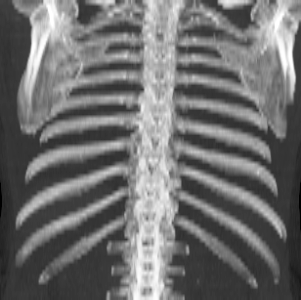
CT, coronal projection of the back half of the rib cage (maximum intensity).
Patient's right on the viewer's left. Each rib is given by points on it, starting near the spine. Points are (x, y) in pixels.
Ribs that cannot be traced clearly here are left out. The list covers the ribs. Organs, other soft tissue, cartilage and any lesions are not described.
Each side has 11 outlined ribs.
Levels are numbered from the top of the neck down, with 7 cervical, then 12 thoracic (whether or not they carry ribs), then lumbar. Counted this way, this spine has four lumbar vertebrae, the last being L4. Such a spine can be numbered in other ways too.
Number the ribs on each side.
Right 1st rib: (135, 7) (114, 9)
Left 1st rib: (193, 10) (213, 14)
Right 2nd rib: (132, 20) (112, 20)
Left 2nd rib: (191, 23) (211, 24) (231, 31)
Right 3rd rib: (130, 40) (110, 35)
Left 3rd rib: (188, 41) (209, 43)
Right 4th rib: (129, 55) (109, 58)
Left 4th rib: (188, 59) (208, 61) (229, 68)
Right 5th rib: (129, 74) (108, 76) (87, 80)
Left 5th rib: (187, 78) (208, 80) (229, 85)
Right 6th rib: (128, 98) (107, 99) (86, 101)
Left 6th rib: (186, 101) (207, 104) (227, 110)
Right 7th rib: (126, 119) (104, 121) (83, 124)
Left 7th rib: (184, 124) (204, 130) (224, 134)
Right 8th rib: (124, 143) (102, 147) (81, 153)
Left 8th rib: (181, 147) (202, 155) (222, 162)
Right 9th rib: (122, 167) (100, 176) (79, 185)
Left 9th rib: (180, 170) (200, 176) (221, 187)
Right 10th rib: (120, 192) (100, 205) (79, 216)
Left 10th rib: (179, 193) (200, 205) (220, 216)
Right 11th rib: (119, 221) (99, 235) (77, 249)
Left 11th rib: (179, 220) (199, 232) (219, 248)